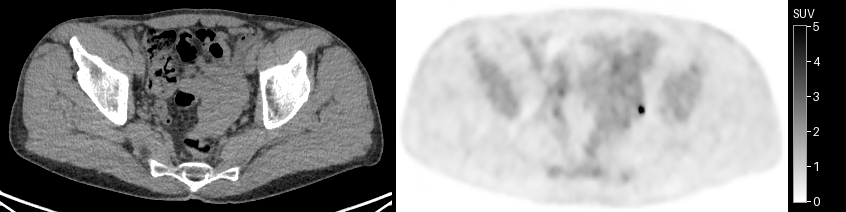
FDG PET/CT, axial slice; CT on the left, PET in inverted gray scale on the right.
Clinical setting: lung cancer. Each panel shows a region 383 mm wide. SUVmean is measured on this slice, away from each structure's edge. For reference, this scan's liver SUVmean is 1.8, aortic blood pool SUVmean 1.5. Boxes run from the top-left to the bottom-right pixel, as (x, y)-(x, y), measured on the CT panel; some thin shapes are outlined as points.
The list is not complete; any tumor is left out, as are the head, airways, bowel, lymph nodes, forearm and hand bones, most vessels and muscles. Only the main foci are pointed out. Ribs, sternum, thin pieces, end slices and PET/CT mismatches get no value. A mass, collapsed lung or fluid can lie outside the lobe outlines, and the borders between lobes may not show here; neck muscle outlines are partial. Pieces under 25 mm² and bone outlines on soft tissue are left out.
Pelvis.
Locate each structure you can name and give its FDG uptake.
Left external iliac or femoral artery: (252, 42)-(263, 54). Right external iliac artery: (127, 38)-(137, 51). Left external iliac vein: (244, 51)-(255, 73). Right external iliac vein at (134, 52)-(144, 76). The left gluteus maximus is at (239, 127)-(367, 189), SUVmean 0.6. Right gluteus maximus, (28, 125)-(151, 185), SUVmean 0.6. The left gluteus medius is at (295, 61)-(368, 136), SUVmean 0.7. Right gluteus medius, (25, 60)-(79, 130), SUVmean 0.6. The left gluteus minimus is at outline (324, 55) (332, 58) (328, 94) (308, 118) (294, 123) (313, 90), SUVmean 0.6. The right gluteus minimus is at outline (55, 49) (65, 53) (73, 81) (99, 115) (82, 109) (59, 90) (51, 66) (51, 54), SUVmean 0.7. Left iliopsoas (259, 30)-(319, 64): SUVmean 0.6. The right iliopsoas is at (63, 25)-(132, 73), SUVmean 0.6. The left ilium and acetabulum are at (260, 51)-(309, 128), SUVmean 1.4. Right ilium (70, 38)-(127, 124): SUVmean 1.5. Sacrum, (150, 160)-(238, 190), SUVmean 1.4.
There is increased uptake outside the named organs at (243, 106)-(247, 112) (peak above SUV 5, the top of the scale).